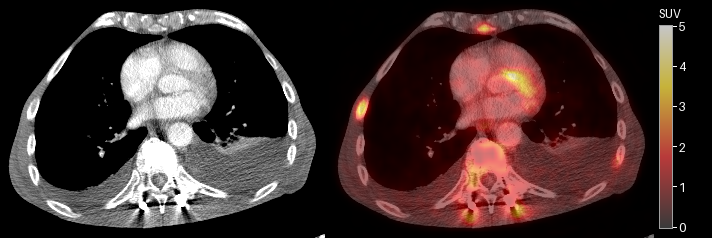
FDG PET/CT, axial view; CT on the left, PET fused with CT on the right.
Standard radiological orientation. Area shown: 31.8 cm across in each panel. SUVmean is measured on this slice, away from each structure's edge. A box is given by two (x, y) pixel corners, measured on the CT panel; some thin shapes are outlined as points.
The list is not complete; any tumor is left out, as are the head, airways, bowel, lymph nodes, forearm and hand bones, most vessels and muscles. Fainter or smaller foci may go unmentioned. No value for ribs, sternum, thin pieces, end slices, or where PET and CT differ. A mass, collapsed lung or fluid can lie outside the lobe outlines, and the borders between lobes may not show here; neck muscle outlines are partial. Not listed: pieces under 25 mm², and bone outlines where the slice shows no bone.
The slice passes through the chest.
Structures:
- Left lower lobe: (196, 90)-(287, 140); SUVmean 0.4
- Right lower lobe: (35, 107)-(134, 190); SUVmean 0.3
- Right middle lobe: (35, 30)-(154, 123); SUVmean 0.3
- Left upper lobe: (171, 25)-(280, 109); SUVmean 0.2
- Right upper lobe: (84, 28)-(122, 40)
- Myocardium: (180, 67)-(214, 100); SUVmean 2.5
- Left atrium: (137, 90)-(202, 118); SUVmean 1.3
- Right atrium: (117, 53)-(156, 103); SUVmean 1.1
- Left ventricle: (174, 75)-(196, 92)
- Right ventricle: (143, 42)-(203, 74); SUVmean 1.0
- Aorta: (167, 122)-(193, 146) and (158, 75)-(176, 92); SUVmean 1.4
- Left deep back muscles: (191, 202)-(215, 216)
- Right deep back muscles: (106, 208)-(145, 226); SUVmean 0.9 outside the focus
- Vertebrae (parts of two levels): (137, 138)-(182, 192) and (152, 195)-(166, 211)
- Right ribs: (47, 50)-(70, 80) and (27, 101)-(39, 118) and (27, 135)-(34, 155) and (29, 165)-(39, 184) and outline (135, 168) (139, 172) (139, 185) (135, 193) (129, 200) (107, 208) (105, 206) (107, 201) (114, 198) (127, 185) and (47, 201)-(80, 217)
- Left ribs: (215, 13)-(247, 29) and (283, 82)-(294, 101) and (289, 121)-(296, 138) and (288, 145)-(294, 164) and outline (181, 165) (195, 180) (225, 195) (215, 197) (197, 191) (196, 185) (182, 174) and (252, 182)-(276, 200)
Focal uptake in the chest, near the midline, at (150, 25)-(160, 31): peak SUV 3.7 in this picture. Focal uptake in the chest, left of the midline, next to the left deep back muscles, at (183, 204)-(194, 216): peak SUV 3.2 in this picture. A focus of increased uptake lies at the edge of the right deep back muscles, at (137, 214)-(144, 220); peak SUV 2.8 in this picture.